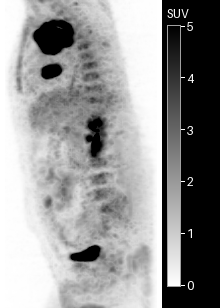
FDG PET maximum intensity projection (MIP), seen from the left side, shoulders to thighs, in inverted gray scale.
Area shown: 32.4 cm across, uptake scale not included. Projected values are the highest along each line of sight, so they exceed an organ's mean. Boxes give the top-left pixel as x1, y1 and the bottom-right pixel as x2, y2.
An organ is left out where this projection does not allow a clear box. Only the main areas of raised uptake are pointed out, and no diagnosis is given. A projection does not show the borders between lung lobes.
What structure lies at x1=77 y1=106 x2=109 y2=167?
Kidney region, peak over SUV 5, where the scale ends.
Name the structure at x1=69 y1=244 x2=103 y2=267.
Urinary bladder, peak over SUV 5, where the scale ends.
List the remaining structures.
Liver: x1=27 y1=87 x2=114 y2=150; projected value about SUV 2.3
Increased uptake at the level of the chest covers x1=31 y1=19 x2=74 y2=56 (peak over SUV 5, where the scale ends). There is a focus of increased uptake at the level of the chest (peak over SUV 5, where the scale ends), at x1=39 y1=62 x2=64 y2=80.